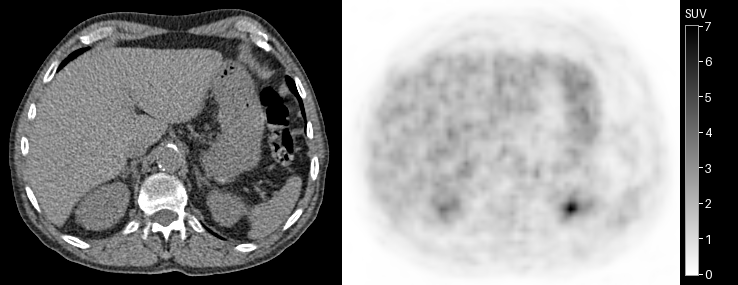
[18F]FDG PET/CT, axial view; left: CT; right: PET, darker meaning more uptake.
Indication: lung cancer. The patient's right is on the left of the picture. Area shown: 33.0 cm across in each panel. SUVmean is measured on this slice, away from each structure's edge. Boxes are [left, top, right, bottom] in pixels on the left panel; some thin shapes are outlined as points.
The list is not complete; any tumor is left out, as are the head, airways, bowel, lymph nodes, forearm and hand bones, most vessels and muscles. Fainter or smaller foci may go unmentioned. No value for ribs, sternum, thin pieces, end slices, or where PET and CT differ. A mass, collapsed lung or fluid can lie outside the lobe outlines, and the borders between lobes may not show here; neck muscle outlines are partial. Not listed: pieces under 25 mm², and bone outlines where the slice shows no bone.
The slice passes through the abdomen.
| Structure | Location | Uptake |
|---|---|---|
| left adrenal gland | [194, 164, 207, 186] | - |
| right adrenal gland | [122, 159, 139, 177] | - |
| left kidney | [206, 190, 244, 226] | SUVmean about 3.4 |
| right kidney | [75, 182, 130, 229] | SUVmean about 2.3 |
| liver | [28, 47, 222, 224] | SUVmean about 1.9 |
| left lower lobe | [288, 78, 299, 98] | - |
| spleen | [248, 176, 301, 238] | SUVmean about 1.3 |
| stomach | [203, 61, 264, 178] | SUVmean about 2.2 |
| aorta | [155, 145, 182, 170] | SUVmean about 1.8 |
| inferior vena cava | [126, 138, 150, 157] | SUVmean about 1.4 |
| portal and splenic vein | [254, 184, 265, 198] | - |
| left deep back muscles | [171, 236, 234, 264] | SUVmean about 0.8 |
| right deep back muscles | [95, 236, 161, 263] | SUVmean about 0.8 |
| vertebra | [138, 187, 186, 238] and [143, 226, 148, 237] | - |
| right ribs | [45, 62, 57, 81] and [29, 104, 34, 117] and [21, 136, 27, 152] and [26, 187, 39, 210] and [123, 222, 138, 232] and [61, 235, 88, 247] | - |
| left ribs | [295, 76, 304, 97] and [306, 122, 311, 137] and [311, 156, 318, 178] and [285, 208, 301, 227] and [189, 218, 204, 232] and [237, 244, 254, 250] | - |
Increased uptake in or close to the left kidney lies at [222, 201, 235, 214]; peak over SUV 7, where the scale ends.